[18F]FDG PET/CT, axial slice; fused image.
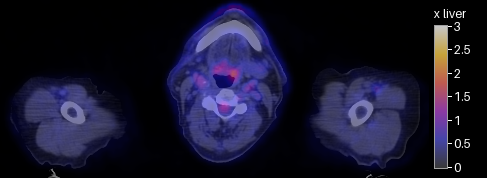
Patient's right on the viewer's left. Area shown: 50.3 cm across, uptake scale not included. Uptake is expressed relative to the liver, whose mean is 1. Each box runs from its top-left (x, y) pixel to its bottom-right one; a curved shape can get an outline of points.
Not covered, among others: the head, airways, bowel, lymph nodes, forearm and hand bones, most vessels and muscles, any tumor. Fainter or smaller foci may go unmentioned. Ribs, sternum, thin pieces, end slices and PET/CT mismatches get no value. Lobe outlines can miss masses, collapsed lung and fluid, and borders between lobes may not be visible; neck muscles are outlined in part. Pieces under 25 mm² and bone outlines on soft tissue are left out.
Level of the middle cervical spine.
[{"structure": "left humerus", "location": "(349, 100) to (372, 125)", "uptake": "mean uptake 0.3 times the liver's"}, {"structure": "right humerus", "location": "(61, 102) to (84, 123)", "uptake": "mean uptake 0.3 times the liver's"}, {"structure": "cervical vertebrae (parts of two levels)", "location": "(219, 89) to (233, 96) and outline (217, 95) (219, 95) (223, 101) (231, 101) (234, 96) (236, 96) (238, 98) (236, 104) (245, 104) (246, 109) (241, 113) (236, 112) (230, 115) (236, 107) (234, 105) (217, 102) and (202, 97) to (217, 113) and (207, 105) to (213, 109) and (218, 114) to (226, 119)"}]
There is a focus of increased uptake at the level of the middle of the neck, near the midline, in front of the spine (peak uptake 1.6 times the liver's mean), at (230, 70) to (236, 77).